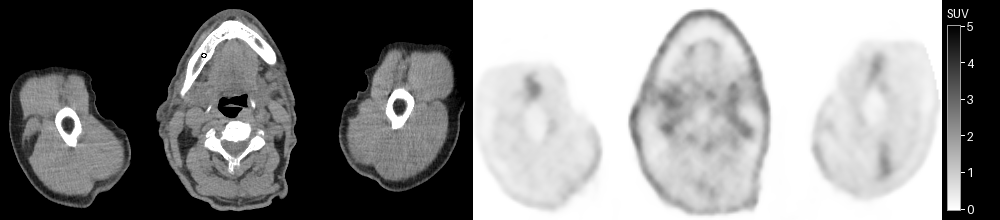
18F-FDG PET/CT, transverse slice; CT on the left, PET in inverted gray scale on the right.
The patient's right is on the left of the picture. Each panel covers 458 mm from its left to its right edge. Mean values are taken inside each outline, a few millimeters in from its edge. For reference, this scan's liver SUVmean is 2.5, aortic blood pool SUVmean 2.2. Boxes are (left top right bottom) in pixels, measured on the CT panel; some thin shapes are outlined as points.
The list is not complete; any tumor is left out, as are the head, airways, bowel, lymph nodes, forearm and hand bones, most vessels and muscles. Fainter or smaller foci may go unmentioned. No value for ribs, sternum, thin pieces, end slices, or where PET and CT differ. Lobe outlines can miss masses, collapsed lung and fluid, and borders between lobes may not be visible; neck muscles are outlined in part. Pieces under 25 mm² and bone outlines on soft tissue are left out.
Level of the middle cervical spine.
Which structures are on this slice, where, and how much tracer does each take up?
The left humerus is at (386 89 413 128), SUVmean 0.3. Right humerus, (56 107 80 146), SUVmean 0.4. Cervical vertebra, (222 122 248 140) and outline 211,129 221,147 234,158 254,138 261,139 263,143 259,148 246,153 239,164 229,171 229,163 223,155 206,144 210,138 207,133, SUVmean 1.1.